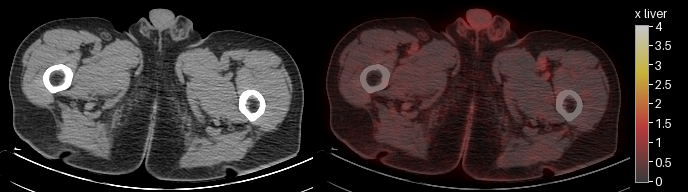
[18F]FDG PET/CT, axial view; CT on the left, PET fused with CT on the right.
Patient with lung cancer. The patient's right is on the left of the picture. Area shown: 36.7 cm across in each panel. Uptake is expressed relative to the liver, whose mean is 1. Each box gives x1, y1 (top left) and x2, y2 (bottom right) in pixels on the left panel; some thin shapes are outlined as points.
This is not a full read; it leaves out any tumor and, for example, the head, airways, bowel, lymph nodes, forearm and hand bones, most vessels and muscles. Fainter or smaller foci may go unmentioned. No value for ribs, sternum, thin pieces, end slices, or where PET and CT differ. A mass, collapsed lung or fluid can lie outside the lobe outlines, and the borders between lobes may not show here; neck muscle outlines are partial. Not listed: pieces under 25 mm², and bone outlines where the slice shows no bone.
Level of the upper thighs, below the pelvic bones.
Left gluteus maximus, x1=186 y1=131 x2=251 y2=164, mean uptake 0.3 times the liver's. Right gluteus maximus x1=58 y1=107 x2=107 y2=152: mean uptake 0.3 times the liver's. Left femur, x1=239 y1=90 x2=265 y2=120, mean uptake 0.2 times the liver's. Right femur x1=43 y1=64 x2=72 y2=92: mean uptake 0.2 times the liver's.